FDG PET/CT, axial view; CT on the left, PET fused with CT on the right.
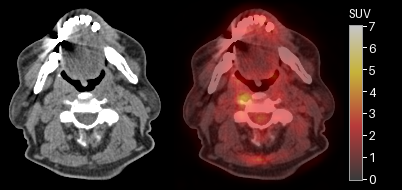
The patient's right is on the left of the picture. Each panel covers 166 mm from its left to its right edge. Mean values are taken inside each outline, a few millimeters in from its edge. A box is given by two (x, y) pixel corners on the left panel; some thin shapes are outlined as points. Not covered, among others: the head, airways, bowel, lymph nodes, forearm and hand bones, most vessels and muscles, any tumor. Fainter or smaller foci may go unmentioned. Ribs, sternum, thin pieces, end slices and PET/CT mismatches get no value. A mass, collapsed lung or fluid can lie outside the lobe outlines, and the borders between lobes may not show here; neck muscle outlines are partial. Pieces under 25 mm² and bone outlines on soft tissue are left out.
Level of the upper cervical spine.
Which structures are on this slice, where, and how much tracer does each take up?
| Structure | Location |
|---|---|
| cervical vertebrae (parts of two levels) | (79, 93)-(90, 98) and (60, 99)-(118, 128) and (79, 138)-(85, 145) |
There is a focus of increased uptake at the level of the upper neck, right of the midline, next to the spine (peak SUV 4.3 in this picture), at (62, 90)-(80, 111). There is a focus of increased uptake at the level of the upper neck, near the midline, behind the spine (peak SUV 3.1 in this picture), at (78, 158)-(90, 160). A focus of increased uptake lies at the level of the upper neck, over 4 cm in front of the spine, near the midline, at (82, 17)-(92, 23); peak SUV 2.9 in this picture. At the edge of a vertebra, degenerative change or muscle can take up FDG; infection, inflammation or a tumor can look the same.